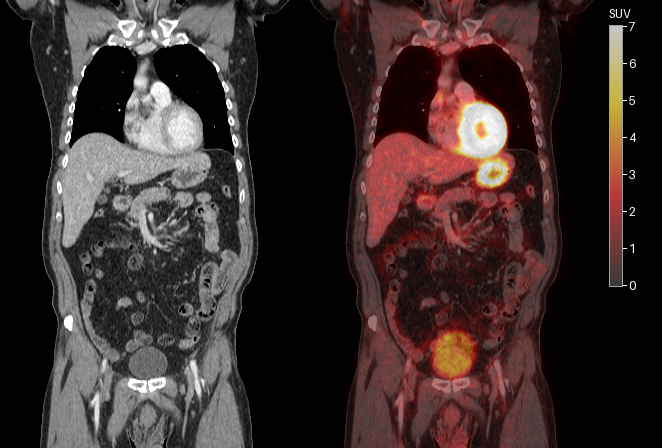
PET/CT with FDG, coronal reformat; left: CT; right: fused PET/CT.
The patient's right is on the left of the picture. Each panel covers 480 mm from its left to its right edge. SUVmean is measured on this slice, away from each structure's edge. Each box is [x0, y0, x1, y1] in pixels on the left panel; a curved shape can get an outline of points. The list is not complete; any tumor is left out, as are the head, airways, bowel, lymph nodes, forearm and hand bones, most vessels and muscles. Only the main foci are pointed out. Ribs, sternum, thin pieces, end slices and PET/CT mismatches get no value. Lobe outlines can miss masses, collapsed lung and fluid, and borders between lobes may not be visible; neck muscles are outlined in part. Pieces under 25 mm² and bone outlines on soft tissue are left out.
The plane lies in the front part of the trunk.
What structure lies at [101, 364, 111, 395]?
Right external iliac or femoral vein, mean SUV 1.2, below the liver.
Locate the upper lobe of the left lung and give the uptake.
At [155, 45, 231, 147]; mean SUV 0.4, well below the liver.
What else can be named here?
Left external iliac or femoral artery: [190, 360, 200, 395]
Right femoral artery: [96, 394, 97, 398]
Left pubis: [148, 377, 165, 393]; mean SUV 1.4
Portal or splenic vein: [116, 172, 126, 177] and [141, 199, 152, 209]
Right pubis: [127, 379, 145, 393]; mean SUV 1.3
Pulmonary artery: [150, 81, 170, 98]; mean SUV 1.6, below the liver
Right external iliac or femoral artery: [102, 358, 106, 368]
Lower lobe of the right lung: [70, 122, 109, 145]
Left iliopsoas muscle: [202, 339, 222, 383]
Sternum: [152, 30, 156, 38] and [137, 32, 141, 36]
Left external iliac or femoral vein: [185, 367, 193, 391]
Left ribs: [177, 34, 187, 44] and [199, 47, 203, 51] and [213, 62, 219, 70] and [223, 81, 227, 91] and [226, 99, 231, 108] and [228, 116, 233, 125] and [232, 135, 237, 145] and [237, 159, 240, 170] and [240, 189, 243, 201]
Right atrium: [121, 96, 142, 143]; mean SUV 1.8, similar to the liver
Pancreas: [129, 187, 169, 220]; mean SUV 1.5, below the liver
Right ventricle: [138, 96, 170, 155]; mean SUV 4.0, well above the liver
Right clavicle: [118, 21, 134, 36]; mean SUV 1.1
Gallbladder: [98, 195, 106, 203]
Bladder: [129, 349, 166, 378]; SUV up to 4.5 here
Left clavicle: [159, 21, 176, 36]; mean SUV 0.8
Aorta: [133, 64, 147, 91] and [141, 97, 152, 104]
Heart muscle: [160, 103, 203, 153]; above the display maximum of SUV 7
Stomach with its contents: [171, 163, 207, 188]; mean SUV 6.2, well above the liver
Right iliac bone: [63, 315, 71, 329]
Liver: outline 90,133 108,135 124,148 145,152 153,156 186,157 192,154 204,154 208,157 210,164 206,166 203,162 188,162 176,168 162,171 147,181 133,183 132,185 124,181 127,175 126,171 117,171 103,182 103,188 95,201 93,213 83,223 74,243 69,246 63,246 63,176 65,175 68,157 74,142; mean SUV 2.0
Lower lobe of the left lung: [221, 146, 233, 153]
Right ribs: [108, 34, 116, 44] and [93, 49, 97, 53] and [80, 66, 84, 74] and [72, 86, 76, 95] and [68, 103, 74, 111] and [68, 118, 72, 125] and [65, 131, 69, 141] and [63, 154, 67, 166] and [57, 182, 60, 192] and [56, 212, 60, 216]
Middle lobe of the right lung: [73, 90, 129, 141]; mean SUV 0.4, well below the liver
Right iliopsoas muscle: [72, 332, 98, 396]; mean SUV 0.9
Upper lobe of the right lung: [77, 47, 134, 93]; mean SUV 0.4, well below the liver
Left ventricle: [171, 109, 198, 149]; above the display maximum of SUV 7
Further areas of uptake in the abdomen or pelvis: [140, 336, 147, 344]; SUV up to 4.8 here.